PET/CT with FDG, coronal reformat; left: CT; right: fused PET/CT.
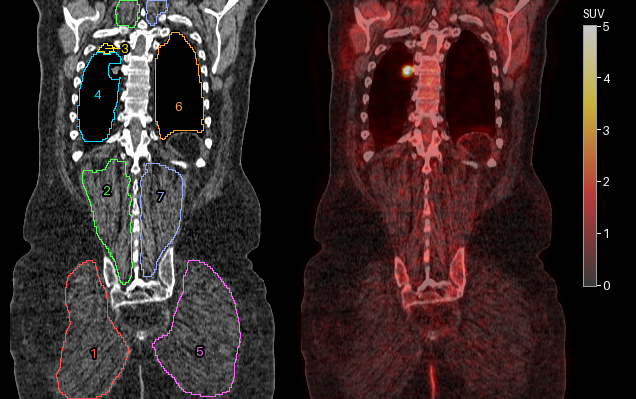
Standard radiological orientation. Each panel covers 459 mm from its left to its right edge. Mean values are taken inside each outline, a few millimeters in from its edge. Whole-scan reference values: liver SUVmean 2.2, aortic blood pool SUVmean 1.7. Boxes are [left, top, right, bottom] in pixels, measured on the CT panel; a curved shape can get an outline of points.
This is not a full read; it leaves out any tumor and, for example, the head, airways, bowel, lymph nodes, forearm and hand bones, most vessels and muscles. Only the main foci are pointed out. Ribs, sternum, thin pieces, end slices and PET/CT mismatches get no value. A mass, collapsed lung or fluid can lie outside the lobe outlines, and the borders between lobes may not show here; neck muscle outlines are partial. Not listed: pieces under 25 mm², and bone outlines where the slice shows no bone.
The plane lies in the back part of the trunk.
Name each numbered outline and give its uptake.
1: right gluteus maximus, SUVmean about 0.5
2: right deep back muscles, SUVmean about 0.7
3: right upper lobe
4: right lower lobe, SUVmean about 0.4, well below the liver
5: left gluteus maximus, SUVmean about 0.5
6: left lower lobe, SUVmean about 0.4, well below the liver
7: left deep back muscles, SUVmean about 0.8
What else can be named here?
Left gluteus medius: [179, 257, 182, 259]
Left ilium: [158, 247, 173, 293]; SUVmean about 1.5
Right ilium: [103, 255, 116, 286]; SUVmean about 1.4
Sacrum and coccyx: outline 135,266 137,266 137,276 140,279 146,283 147,281 158,281 161,287 167,288 170,295 166,299 160,299 159,301 152,299 151,301 122,302 114,308 110,302 110,290 117,283 121,291 126,292 126,287 135,278 and [138, 332, 142, 338]; SUVmean about 1.2
Left scapula: outline 228,0 238,1 234,3 228,10 226,10 218,21 217,31 220,39 220,44 218,61 213,72 212,67 218,55 218,39 216,36 217,21 215,16 213,16 209,12 205,12 204,9 206,7 207,9 210,9 211,11 215,11 217,13 218,11 222,10
Right scapula: outline 64,9 67,9 73,19 97,15 95,21 88,18 78,24 76,50 74,50 76,37 66,23; SUVmean about 1.3
Vertebrae (parts of 16 levels): [140, 9, 144, 16] and [158, 15, 164, 21] and [138, 21, 146, 27] and [119, 26, 128, 35] and [130, 28, 159, 40] and [126, 39, 135, 48] and [140, 39, 151, 57] and [126, 56, 148, 72] and [126, 73, 148, 85] and [122, 86, 149, 100] and [122, 101, 147, 115] and [124, 116, 132, 125] and [138, 116, 145, 126] and [118, 129, 132, 154] and [138, 129, 149, 154] and [146, 150, 150, 160] and [121, 154, 123, 158] and [131, 154, 139, 173] and [133, 180, 137, 192] and [132, 199, 137, 213] and [133, 219, 139, 231] and [134, 240, 137, 244] and [133, 251, 137, 261]; SUVmean about 1.7
Right ribs: [93, 28, 118, 36] and [115, 39, 124, 48] and [83, 45, 93, 53] and [124, 51, 128, 61] and [77, 62, 83, 70] and [122, 66, 125, 74] and [74, 77, 79, 87] and [72, 94, 76, 104] and [69, 112, 75, 121] and [118, 112, 123, 121] and [69, 131, 76, 138] and [109, 133, 118, 141] and [72, 152, 79, 160]
Left ribs: [169, 15, 191, 25] and [160, 28, 168, 36] and [191, 34, 201, 42] and [152, 41, 157, 48] and [199, 51, 204, 59] and [149, 54, 151, 61] and [202, 66, 206, 76] and [202, 82, 207, 93] and [204, 99, 208, 110] and [147, 114, 150, 123] and [205, 118, 210, 126] and [150, 131, 156, 139] and [205, 139, 210, 147] and [197, 159, 204, 166] and [171, 159, 185, 168]
A focus of increased uptake lies in the right lung field, in or next to the right lower lobe, at [111, 66, 121, 76]; peak over SUV 5, where the scale ends.